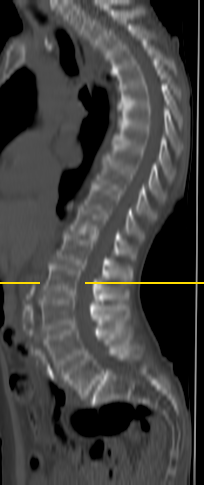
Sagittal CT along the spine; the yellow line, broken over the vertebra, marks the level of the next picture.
Level: L2.
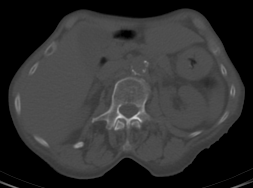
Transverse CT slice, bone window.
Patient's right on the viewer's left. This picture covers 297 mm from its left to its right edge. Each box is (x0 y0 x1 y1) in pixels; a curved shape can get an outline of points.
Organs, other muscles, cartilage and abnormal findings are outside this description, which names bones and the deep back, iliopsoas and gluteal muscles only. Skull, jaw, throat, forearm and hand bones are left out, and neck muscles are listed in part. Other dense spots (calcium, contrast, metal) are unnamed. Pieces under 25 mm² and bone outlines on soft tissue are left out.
Structures:
Part of L1: (115 121 123 129) and (131 121 139 126)
L2 vertebra: (92 77 149 129)
Left 9th rib: (221 65 226 75)
Left 10th rib: (230 86 234 96)
Left 11th rib: (219 112 228 123)
Left 12th rib: (190 131 200 136)
Right 8th rib: (45 43 54 54)
Right 9th rib: (29 63 37 74)
Right 10th rib: (15 94 19 113)
Right 11th rib: (35 136 47 146)
Right 12th rib: (73 142 82 147)
Left deep back muscles: (133 125 181 161)
Right deep back muscles: (61 130 120 167)
Left psoas: (149 94 159 113)
Right psoas: (98 100 104 110)